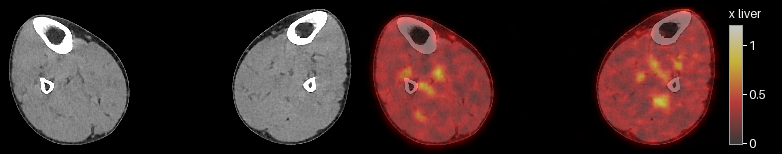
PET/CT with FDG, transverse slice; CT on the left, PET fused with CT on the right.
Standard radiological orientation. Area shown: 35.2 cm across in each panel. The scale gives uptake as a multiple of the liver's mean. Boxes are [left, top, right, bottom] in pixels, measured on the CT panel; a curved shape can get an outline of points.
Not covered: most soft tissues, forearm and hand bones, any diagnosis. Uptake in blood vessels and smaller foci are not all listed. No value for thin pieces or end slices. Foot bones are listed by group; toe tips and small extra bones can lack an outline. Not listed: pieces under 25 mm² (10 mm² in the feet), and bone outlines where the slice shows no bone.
Lower legs.
On this slice:
- Left fibula: [305, 77, 316, 91]
- Right fibula: [40, 77, 53, 93]
- Left tibia: [288, 9, 327, 45]; mean uptake 0.1 times the liver's
- Right tibia: [33, 15, 72, 53]; mean uptake 0.1 times the liver's